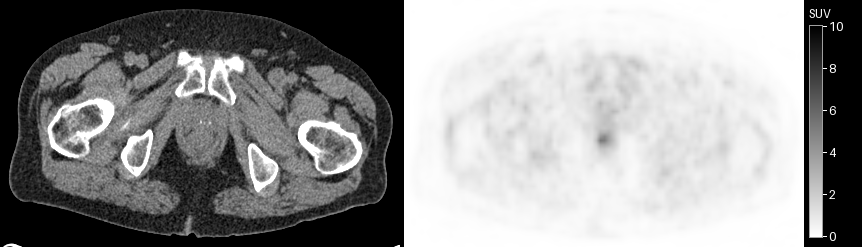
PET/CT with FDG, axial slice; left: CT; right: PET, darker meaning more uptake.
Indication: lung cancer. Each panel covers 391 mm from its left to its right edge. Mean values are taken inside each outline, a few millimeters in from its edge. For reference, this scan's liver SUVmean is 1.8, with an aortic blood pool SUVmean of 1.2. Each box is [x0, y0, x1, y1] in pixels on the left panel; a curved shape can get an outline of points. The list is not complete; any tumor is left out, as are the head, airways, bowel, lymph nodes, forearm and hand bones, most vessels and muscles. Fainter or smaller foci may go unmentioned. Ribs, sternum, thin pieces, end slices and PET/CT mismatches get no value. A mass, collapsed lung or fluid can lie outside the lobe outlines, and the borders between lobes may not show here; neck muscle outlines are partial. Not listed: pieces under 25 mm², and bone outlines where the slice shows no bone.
The slice passes through the pelvis.
| Structure | Location | Uptake |
|---|---|---|
| left femoral artery | [288, 74, 297, 82] | - |
| right femoral artery | [124, 52, 135, 65] | - |
| left femoral vein | [268, 69, 284, 85] | - |
| right femoral vein | [136, 55, 147, 67] | - |
| left gluteus maximus | [219, 180, 353, 217] | SUVmean 0.8 |
| right gluteus maximus | [47, 161, 173, 213] | SUVmean 0.7 |
| left iliopsoas | [294, 91, 324, 114] | SUVmean 0.9 |
| right iliopsoas | [85, 61, 123, 88] | SUVmean 0.9 |
| left pubic bone | [208, 57, 243, 105] | SUVmean 1.8 |
| left ischium | [248, 143, 278, 191] | SUVmean 1.4 |
| right pubic bone | [176, 52, 204, 97] | SUVmean 1.8 |
| right ischium | [120, 131, 152, 176] | SUVmean 1.6 |
| left femur | [298, 120, 362, 173] | SUVmean 0.8 |
| right femur | [47, 97, 114, 157] | SUVmean 0.8 |
There is also increased uptake at [195, 135, 203, 143] (peak SUV 5.2 in this picture), outside the named organs.